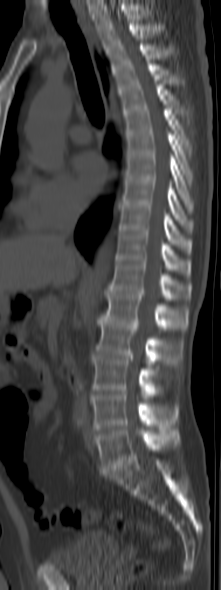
CT, side view through the middle of the spine, bone window.
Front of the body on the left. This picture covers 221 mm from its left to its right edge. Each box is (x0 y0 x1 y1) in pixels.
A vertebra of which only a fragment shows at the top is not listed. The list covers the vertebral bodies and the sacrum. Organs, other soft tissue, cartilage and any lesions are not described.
Vertebral bodies, top to bottom:
- C7: (88 0 96 9) (cut by the top edge)
- T1: (95 10 110 29)
- T2: (101 30 118 46)
- T3: (108 49 130 69)
- T4: (116 70 138 89)
- T5: (120 90 145 109)
- T6: (124 110 151 134)
- T7: (127 135 155 154)
- T8: (126 155 155 179)
- T9: (123 180 153 204)
- T10: (119 205 150 234)
- T11: (117 235 146 264)
- T12: (112 265 144 289)
- L1: (103 290 139 324)
- L2: (98 325 133 354)
- L3: (95 355 128 389)
- L4: (91 390 126 429)
- L5: (96 430 131 464)
- Sacrum and coccyx: (103 455 201 579)